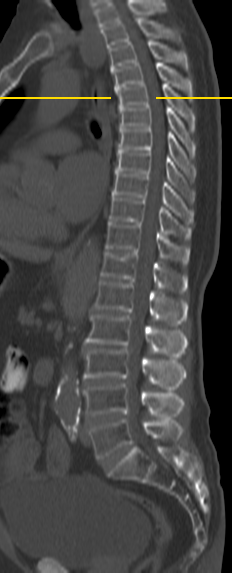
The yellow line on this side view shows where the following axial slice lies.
The line runs through the body of T5.
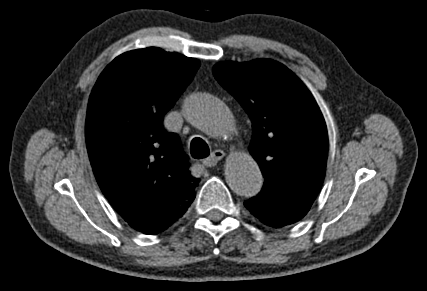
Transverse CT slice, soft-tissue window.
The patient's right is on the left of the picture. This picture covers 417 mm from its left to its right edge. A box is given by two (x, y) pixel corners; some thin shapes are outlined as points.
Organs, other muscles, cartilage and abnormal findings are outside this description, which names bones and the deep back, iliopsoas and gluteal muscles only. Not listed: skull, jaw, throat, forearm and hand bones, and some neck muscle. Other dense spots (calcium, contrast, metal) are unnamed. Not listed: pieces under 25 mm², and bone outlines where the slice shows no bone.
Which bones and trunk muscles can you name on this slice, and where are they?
T5 vertebra at (196, 178)-(232, 214) and (195, 219)-(238, 241). Part of T6 at (223, 218)-(232, 223). Left 3rd rib: outline (310, 88) (322, 99) (331, 118) (334, 128) (334, 154) (332, 157) (333, 151) (330, 149) (326, 119). Left 4th rib: (318, 181)-(331, 209). Left 5th rib: (290, 221)-(311, 237). The left 6th rib is at (246, 225)-(262, 238). Right 3rd rib at (113, 43)-(134, 57). Right 4th rib at (98, 195)-(120, 227). Right 5th rib: (135, 235)-(158, 244). The sternum is at (182, 39)-(222, 59). The left scapula is at outline (361, 168) (373, 170) (375, 173) (358, 186) (348, 208) (324, 229) (321, 239) (317, 241) (322, 225) (334, 219) (348, 204) (356, 184) (355, 175). Right scapula at outline (63, 179) (70, 182) (75, 199) (90, 220) (113, 235) (118, 240) (118, 245) (115, 245) (106, 234) (86, 218) (69, 195) (55, 188) (55, 184). The left deep back muscles are at (221, 233)-(258, 255). Right deep back muscles at (175, 232)-(211, 254).